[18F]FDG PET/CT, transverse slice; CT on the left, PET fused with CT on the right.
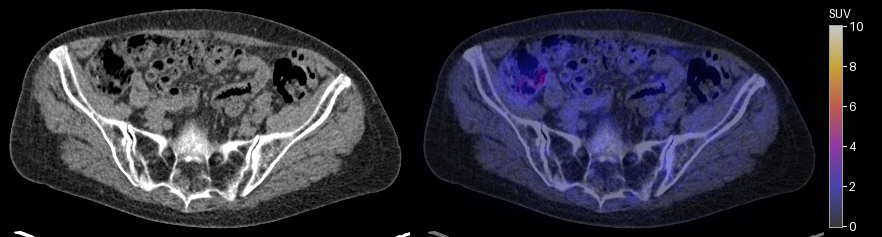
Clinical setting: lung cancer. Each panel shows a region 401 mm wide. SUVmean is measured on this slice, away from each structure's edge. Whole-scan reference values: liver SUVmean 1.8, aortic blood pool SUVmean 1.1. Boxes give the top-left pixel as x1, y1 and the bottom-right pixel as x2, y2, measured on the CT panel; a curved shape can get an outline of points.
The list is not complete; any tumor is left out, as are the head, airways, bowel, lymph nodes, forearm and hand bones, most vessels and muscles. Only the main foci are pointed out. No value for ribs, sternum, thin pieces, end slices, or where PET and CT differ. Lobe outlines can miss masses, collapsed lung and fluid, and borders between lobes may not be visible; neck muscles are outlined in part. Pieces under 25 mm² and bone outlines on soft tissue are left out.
The slice passes through the pelvis.
| Structure | Location | Uptake |
|---|---|---|
| left iliac artery | x1=252 y1=116 x2=261 y2=123 | - |
| right iliac artery | x1=150 y1=98 x2=181 y2=109 | - |
| left iliac vein | x1=239 y1=122 x2=257 y2=135 | - |
| right iliac vein | x1=144 y1=105 x2=163 y2=121 | - |
| left deep back muscles | x1=198 y1=199 x2=221 y2=209 | - |
| right deep back muscles | x1=150 y1=187 x2=180 y2=208 | SUVmean 1.1 |
| left gluteus maximus | x1=247 y1=158 x2=338 y2=205 | SUVmean 0.7 |
| right gluteus maximus | outline 64,139 80,142 111,162 140,197 125,194 68,166 59,154 59,144 | SUVmean 0.6 |
| left gluteus medius | outline 353,98 361,105 361,128 348,148 313,152 280,168 276,166 295,145 308,141 325,129 | SUVmean 0.8 |
| right gluteus medius | outline 39,81 43,81 54,97 82,121 91,125 106,142 107,152 99,151 77,135 55,131 45,123 35,94 | SUVmean 0.9 |
| left gluteus minimus | x1=306 y1=92 x2=346 y2=135 | - |
| right gluteus minimus | outline 52,65 57,70 64,91 83,114 79,114 56,94 48,75 48,69 | - |
| left iliopsoas | outline 329,79 312,114 294,128 272,131 267,124 268,117 258,120 253,115 252,105 258,96 265,93 271,96 271,112 275,113 284,105 311,95 | SUVmean 1.1 |
| right iliopsoas | x1=76 y1=70 x2=149 y2=118 | SUVmean 1.4 |
| left ilium | outline 339,75 349,78 349,86 335,96 328,115 311,131 293,141 263,180 242,195 252,175 250,166 252,152 258,143 256,139 270,133 288,132 306,121 330,82 | SUVmean 1.1 |
| right ilium | outline 61,45 66,47 78,86 87,101 102,115 123,121 129,127 126,132 131,139 132,165 140,185 133,185 122,172 98,124 65,91 58,65 50,57 52,50 | SUVmean 1.0 |
| sacrum | x1=130 y1=127 x2=255 y2=208 | SUVmean 0.9 |